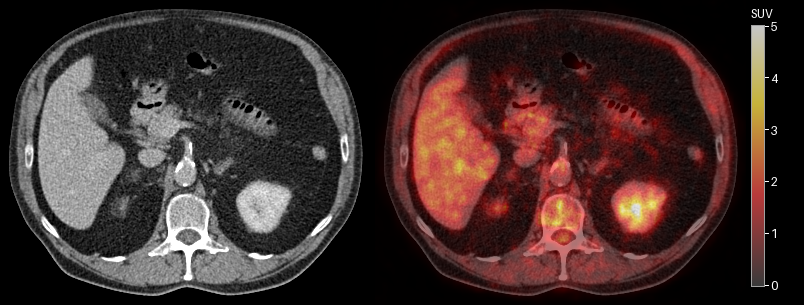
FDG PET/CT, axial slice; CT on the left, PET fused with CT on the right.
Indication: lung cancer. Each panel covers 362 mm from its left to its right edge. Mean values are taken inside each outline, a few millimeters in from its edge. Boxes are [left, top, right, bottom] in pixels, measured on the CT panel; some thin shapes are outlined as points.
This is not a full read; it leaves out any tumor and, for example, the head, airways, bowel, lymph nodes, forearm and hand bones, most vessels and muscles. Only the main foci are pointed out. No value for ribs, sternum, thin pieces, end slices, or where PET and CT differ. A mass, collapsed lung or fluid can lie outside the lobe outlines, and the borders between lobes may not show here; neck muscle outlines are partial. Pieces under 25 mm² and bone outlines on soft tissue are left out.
The slice passes through the abdomen.
The left adrenal gland is at [214, 159, 233, 174]. Gallbladder [78, 91, 108, 122]: SUVmean 1.1. Left kidney, [235, 182, 291, 231], SUVmean 2.9. Right kidney: [120, 199, 127, 210]. Liver, [38, 57, 124, 228], SUVmean 2.1. Pancreas, [148, 105, 180, 144] and [195, 114, 202, 119], SUVmean 1.8. Stomach [143, 80, 167, 107]: SUVmean 1.1. Aorta [174, 162, 196, 185]: SUVmean 1.6. Inferior vena cava, [138, 148, 165, 167], SUVmean 1.4. Portal and splenic vein: [160, 119, 196, 138]. The left deep back muscles are at [194, 252, 264, 281], SUVmean 0.9. The right deep back muscles are at [104, 254, 182, 281], SUVmean 1.0. Vertebra outline 181,194 204,200 208,208 207,236 212,242 227,248 214,253 208,248 195,248 190,255 190,279 185,279 186,254 182,248 149,254 168,238 166,208 174,197: SUVmean 2.4. The right ribs are at [24, 150, 33, 165] and [41, 217, 57, 236] and [101, 257, 124, 261]. The left ribs are at [340, 135, 348, 161] and [312, 214, 331, 234] and [251, 252, 271, 258].
Increased uptake in or close to the left kidney lies at [253, 203, 265, 218]; peak above SUV 5, the top of the scale.